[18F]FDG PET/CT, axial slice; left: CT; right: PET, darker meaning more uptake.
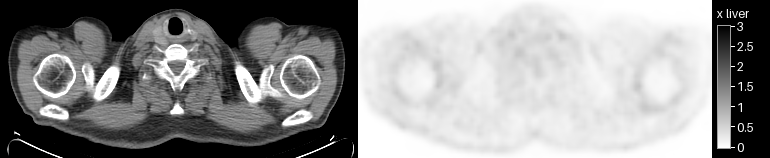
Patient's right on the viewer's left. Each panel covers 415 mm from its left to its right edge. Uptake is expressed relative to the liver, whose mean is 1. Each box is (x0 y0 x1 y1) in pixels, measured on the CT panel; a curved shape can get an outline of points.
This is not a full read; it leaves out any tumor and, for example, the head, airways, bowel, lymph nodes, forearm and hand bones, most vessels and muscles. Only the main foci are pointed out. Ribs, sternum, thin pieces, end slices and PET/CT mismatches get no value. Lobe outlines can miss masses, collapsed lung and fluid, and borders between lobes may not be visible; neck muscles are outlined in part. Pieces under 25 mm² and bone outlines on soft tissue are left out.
Level of the lower cervical spine.
On this slice:
Left thyroid lobe: (192 31 196 39)
Right thyroid lobe: (154 27 165 44)
Left deep back muscles (part): (184 83 205 109); mean uptake 0.4 times the liver's
Right deep back muscles (part): (147 81 169 107); mean uptake 0.4 times the liver's
Left clavicle: (237 68 264 106); mean uptake 0.1 times the liver's
Right clavicle: (88 68 117 101); mean uptake 0.3 times the liver's
Left humerus: (280 55 320 99); mean uptake 0.1 times the liver's
Right humerus: (34 54 75 98); mean uptake 0.2 times the liver's
Left scapula: (259 68 284 97) and (284 109 311 124)
Right scapula: (41 102 67 118) and (82 66 93 91); mean uptake 0.3 times the liver's
Vertebrae (parts of three levels): (155 45 197 59) and outline 167,58 169,60 166,64 175,75 184,69 188,61 204,59 206,63 183,83 179,91 175,91 167,79 161,77 152,65 144,62 150,59 163,61 and (143 75 148 78) and (171 104 182 113); mean uptake 0.3 times the liver's